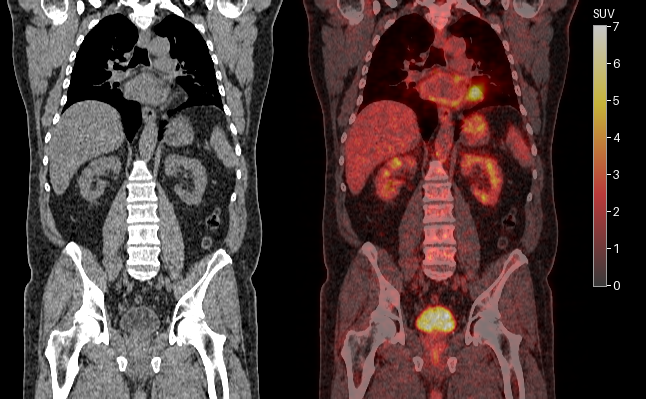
18F-FDG PET/CT, coronal slice; CT on the left, PET fused with CT on the right.
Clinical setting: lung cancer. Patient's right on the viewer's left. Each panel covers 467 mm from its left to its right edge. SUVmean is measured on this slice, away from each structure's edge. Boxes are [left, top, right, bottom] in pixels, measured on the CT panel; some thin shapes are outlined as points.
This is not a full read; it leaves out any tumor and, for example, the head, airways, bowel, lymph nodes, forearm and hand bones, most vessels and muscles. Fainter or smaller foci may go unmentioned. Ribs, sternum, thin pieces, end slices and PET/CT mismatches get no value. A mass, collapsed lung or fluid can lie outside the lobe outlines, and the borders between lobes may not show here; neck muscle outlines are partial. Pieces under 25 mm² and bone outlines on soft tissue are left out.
The plane lies in the middle of the trunk.
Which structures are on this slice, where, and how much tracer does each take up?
| Structure | Location | Uptake |
|---|---|---|
| urinary bladder | [120, 309, 158, 331] | peak above SUV 7, the top of the scale |
| left kidney | [164, 154, 206, 203] | SUVmean 3.0, above the liver |
| right kidney | [77, 155, 120, 201] | SUVmean 2.6, above the liver |
| liver | [49, 101, 123, 194] | SUVmean 2.1 |
| left lower lobe | outline 187,99 200,99 210,104 188,106 172,115 168,115 168,111 176,109 and [158, 122, 163, 139] and [218, 105, 222, 110] | - |
| right lower lobe | outline 92,90 119,90 126,101 138,103 140,123 130,139 126,136 120,112 107,102 87,98 86,100 77,100 63,110 68,94 91,92 | SUVmean 0.7, well below the liver |
| right middle lobe | [68, 79, 111, 93] | SUVmean 0.6, well below the liver |
| left upper lobe | [154, 15, 220, 106] | SUVmean 0.7, well below the liver |
| right upper lobe | [71, 15, 137, 80] | SUVmean 0.5, well below the liver |
| spleen | [209, 127, 236, 168] | SUVmean 1.7, below the liver |
| stomach | [166, 116, 192, 145] | SUVmean 2.8; within 1 cm of its outline or inside it: peak SUV 4.3 in this picture |
| left atrium | [127, 73, 164, 102] | SUVmean 1.9, similar to the liver |
| aorta | [139, 122, 157, 158] and [150, 37, 168, 55] | SUVmean 1.7, below the liver |
| left iliac artery | [166, 279, 170, 287] | - |
| left iliac vein | [159, 275, 163, 284] | - |
| portal and splenic vein | [204, 146, 208, 149] | - |
| pulmonary artery | [155, 58, 172, 70] and [110, 73, 126, 81] | SUVmean 1.7, below the liver |
| left gluteus medius | [216, 264, 236, 325] | SUVmean 0.7 |
| right gluteus medius | [42, 253, 73, 332] | SUVmean 0.7 |
| left gluteus minimus | [202, 279, 220, 329] | SUVmean 0.8 |
| right gluteus minimus | outline 76,273 79,275 83,285 83,301 73,316 63,323 59,329 54,329 68,310 73,293 73,279 | SUVmean 0.8 |
| left iliopsoas | outline 157,185 159,185 170,204 170,209 175,215 179,230 182,247 181,276 185,276 185,273 196,260 204,255 209,255 204,271 189,289 180,295 174,291 173,275 169,272 162,254 162,240 159,231 161,217 157,211 159,201 | SUVmean 0.8 |
| right iliopsoas | [82, 184, 126, 287] | SUVmean 0.8 |
| left ilium and acetabulum | outline 218,249 223,249 231,261 216,269 208,279 200,303 203,317 201,319 183,321 178,329 177,327 175,328 175,334 177,335 178,333 182,339 181,344 176,342 175,344 169,344 169,330 176,310 176,303 204,274 208,260 | SUVmean 0.9 |
| left inferior pubic (ischiopubic) ramus | [151, 356, 160, 372] | SUVmean 1.4 |
| right ilium and acetabulum | outline 69,242 74,242 78,245 81,251 81,263 85,271 102,292 102,306 108,333 107,344 96,342 101,330 99,327 98,331 98,326 91,319 85,319 84,317 79,319 75,316 84,302 84,279 76,262 66,248 | SUVmean 0.9 |
| right inferior pubic (ischiopubic) ramus | [116, 356, 126, 370] | - |
| sacrum | [127, 268, 156, 280] | SUVmean 1.6 |
| left clavicle | [185, 0, 193, 3] | - |
| right clavicle | [89, 0, 100, 6] | - |
| left femur | [177, 317, 228, 398] | SUVmean 0.6 |
| right femur | [45, 317, 98, 398] | SUVmean 0.6 |
| left humerus | [217, 0, 246, 16] | SUVmean 0.4 |
| right humerus | [41, 0, 67, 18] | SUVmean 0.4 |
| left scapula | [205, 0, 212, 8] | - |
| right scapula | [52, 13, 66, 25] and [77, 0, 83, 14] | SUVmean 0.8 |
| vertebrae (parts of 7 levels) | [120, 0, 163, 16] and [135, 17, 151, 29] and [129, 161, 151, 179] and [127, 184, 156, 199] and [127, 204, 157, 222] and [127, 225, 158, 243] and [127, 247, 158, 265] | SUVmean 2.0 |
| right ribs | [130, 13, 133, 18] and [89, 21, 97, 27] and [77, 36, 83, 44] and [69, 52, 75, 61] and [66, 66, 71, 74] and [63, 79, 68, 87] and [61, 96, 65, 104] and [53, 114, 58, 123] and [45, 133, 50, 141] and [43, 155, 47, 164] and [45, 182, 48, 190] | - |
| left ribs | [160, 0, 182, 16] and [194, 24, 203, 31] and [206, 41, 212, 50] and [211, 54, 217, 63] and [216, 71, 220, 80] and [218, 86, 223, 95] and [223, 105, 229, 115] and [230, 124, 236, 134] and [235, 144, 239, 154] and [237, 169, 239, 177] and [230, 193, 234, 199] | - |
On PET there is increased uptake at [185, 195, 188, 199], [191, 163, 195, 169] and [196, 180, 198, 183], in or next to the left kidney (brightest of these: peak SUV 4.9 in this picture). Increased uptake in or close to the right kidney lies at [98, 157, 103, 164]; peak SUV 4.7 in this picture.